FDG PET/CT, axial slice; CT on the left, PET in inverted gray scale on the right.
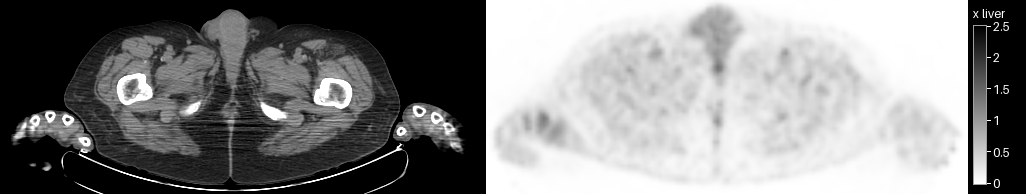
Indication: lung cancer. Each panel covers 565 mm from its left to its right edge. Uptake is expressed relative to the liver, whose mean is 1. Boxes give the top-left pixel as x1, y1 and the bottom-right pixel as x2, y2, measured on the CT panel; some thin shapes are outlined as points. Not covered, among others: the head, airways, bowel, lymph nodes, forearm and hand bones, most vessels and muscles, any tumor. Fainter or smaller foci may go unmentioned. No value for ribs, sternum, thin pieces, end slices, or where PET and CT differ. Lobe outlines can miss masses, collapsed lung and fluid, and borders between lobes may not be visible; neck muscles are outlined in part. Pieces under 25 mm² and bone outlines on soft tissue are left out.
Pelvis.
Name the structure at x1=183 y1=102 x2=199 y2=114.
Right ischium.
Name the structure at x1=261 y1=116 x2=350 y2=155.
Left gluteus maximus, about 0.4 x liver.
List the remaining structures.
Right femur: x1=116 y1=73 x2=151 y2=104; about 0.5 x liver
Right gluteus maximus: x1=117 y1=112 x2=196 y2=153; about 0.4 x liver
Left ischium: x1=260 y1=102 x2=285 y2=119
Left femur: x1=314 y1=78 x2=352 y2=108; about 0.4 x liver